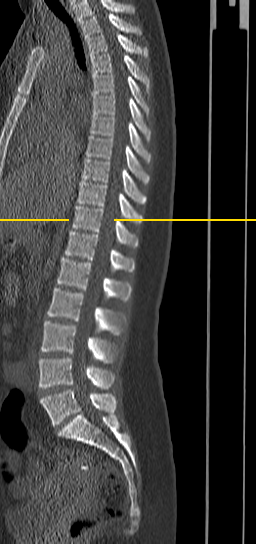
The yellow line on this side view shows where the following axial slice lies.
The line runs through the body of T11.
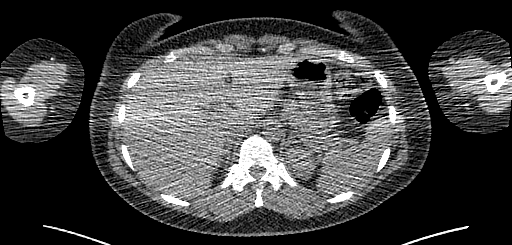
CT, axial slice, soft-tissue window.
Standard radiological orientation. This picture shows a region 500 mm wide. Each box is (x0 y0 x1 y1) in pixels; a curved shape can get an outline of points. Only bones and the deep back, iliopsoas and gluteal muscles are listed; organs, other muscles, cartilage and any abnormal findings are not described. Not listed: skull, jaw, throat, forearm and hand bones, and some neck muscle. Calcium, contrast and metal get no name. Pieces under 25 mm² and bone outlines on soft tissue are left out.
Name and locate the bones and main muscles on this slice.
[{"structure": "part of T10", "location": "(255 191 262 205)"}, {"structure": "T11 vertebra", "location": "(234 136 280 190)"}, {"structure": "left 6th rib", "location": "(340 52 351 61)"}, {"structure": "left 7th rib", "location": "(375 71 385 87)"}, {"structure": "left 8th rib", "location": "(389 106 394 121)"}, {"structure": "left 9th rib", "location": "(378 149 390 170)"}, {"structure": "left 10th rib", "location": "(328 193 353 201)"}, {"structure": "left 11th rib", "location": "(277 164 296 185)"}, {"structure": "right 6th rib", "location": "(167 54 174 61)"}, {"structure": "right 7th rib", "location": "(127 72 139 85)"}, {"structure": "right 8th rib", "location": "(118 106 123 121)"}, {"structure": "right 9th rib", "location": "(121 145 131 167)"}, {"structure": "right 10th rib", "location": "(161 194 188 204)"}, {"structure": "right 11th rib", "location": "(222 165 238 187)"}, {"structure": "left humerus", "location": "(484 73 506 92)"}, {"structure": "right humerus", "location": "(14 87 34 105)"}, {"structure": "left deep back muscles", "location": "(263 188 314 216)"}, {"structure": "right deep back muscles", "location": "(203 188 254 216)"}]